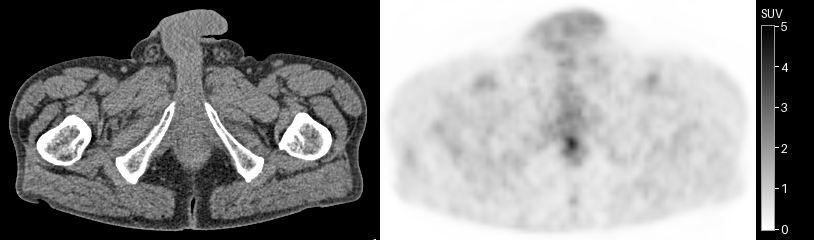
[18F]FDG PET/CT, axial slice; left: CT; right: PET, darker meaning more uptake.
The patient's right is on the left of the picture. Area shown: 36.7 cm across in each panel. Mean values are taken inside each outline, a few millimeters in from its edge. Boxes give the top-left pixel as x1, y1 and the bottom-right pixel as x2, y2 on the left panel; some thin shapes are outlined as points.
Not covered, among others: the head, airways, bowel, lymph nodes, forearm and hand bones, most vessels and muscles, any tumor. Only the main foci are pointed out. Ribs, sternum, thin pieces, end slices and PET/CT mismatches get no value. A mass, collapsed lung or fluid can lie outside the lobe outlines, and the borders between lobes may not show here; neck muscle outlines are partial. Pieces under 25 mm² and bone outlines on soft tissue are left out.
Pelvis.
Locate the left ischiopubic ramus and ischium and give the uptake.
Outline 205,103 214,109 231,137 251,154 263,158 261,170 249,182 239,173 235,160 216,133; mean SUV 0.9.
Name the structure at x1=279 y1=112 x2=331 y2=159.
Left femur, mean SUV 1.0.
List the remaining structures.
Left gluteus maximus: x1=213 y1=164 x2=347 y2=217; mean SUV 0.8
Right femur: x1=37 y1=115 x2=90 y2=165; mean SUV 0.9
Right gluteus maximus: x1=25 y1=167 x2=172 y2=216; mean SUV 0.7
Left iliopsoas muscle: x1=285 y1=101 x2=298 y2=116
Right iliopsoas muscle: x1=73 y1=97 x2=95 y2=117; mean SUV 0.9
Right ischiopubic ramus and ischium: outline 171,103 174,103 174,111 163,136 150,152 143,173 134,183 128,182 119,171 116,158 138,146 161,122; mean SUV 1.1